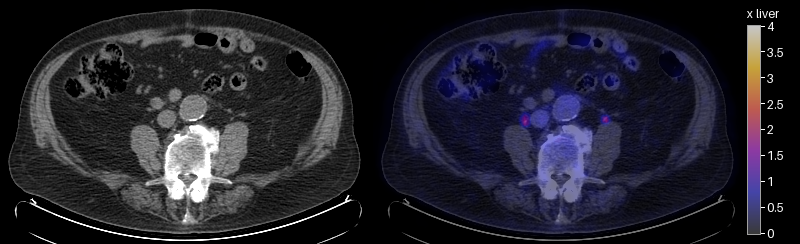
18F-FDG PET/CT, axial view; CT on the left, PET fused with CT on the right.
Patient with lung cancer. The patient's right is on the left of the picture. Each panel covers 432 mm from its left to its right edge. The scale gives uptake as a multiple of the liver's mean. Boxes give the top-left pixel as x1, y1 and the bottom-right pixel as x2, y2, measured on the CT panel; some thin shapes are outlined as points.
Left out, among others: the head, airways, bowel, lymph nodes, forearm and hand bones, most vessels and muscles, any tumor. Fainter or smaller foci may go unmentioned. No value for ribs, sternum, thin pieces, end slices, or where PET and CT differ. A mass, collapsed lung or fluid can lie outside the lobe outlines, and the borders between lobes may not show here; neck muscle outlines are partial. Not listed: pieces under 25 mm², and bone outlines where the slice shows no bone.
The slice passes through the abdomen.
The aorta is at x1=179 y1=95 x2=207 y2=119, about 0.7 x liver. IVC, x1=158 y1=109 x2=175 y2=126, about 0.8 x liver. The left paraspinal muscles are at x1=196 y1=186 x2=249 y2=221, about 0.3 x liver. The right paraspinal muscles are at x1=124 y1=188 x2=182 y2=221, about 0.2 x liver. Left psoas muscle x1=219 y1=123 x2=246 y2=173: about 0.2 x liver. Right psoas muscle, x1=132 y1=126 x2=159 y2=172, about 0.2 x liver. The vertebrae (parts of two levels) are at x1=147 y1=126 x2=230 y2=197 and x1=175 y1=189 x2=183 y2=198 and x1=191 y1=189 x2=200 y2=201 and x1=184 y1=213 x2=189 y2=221, about 0.6 x liver.